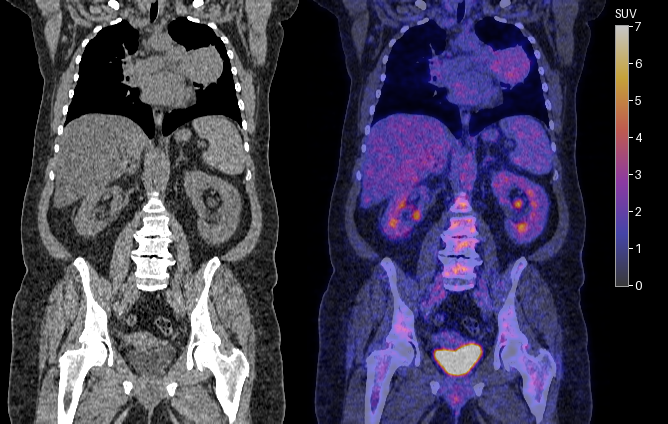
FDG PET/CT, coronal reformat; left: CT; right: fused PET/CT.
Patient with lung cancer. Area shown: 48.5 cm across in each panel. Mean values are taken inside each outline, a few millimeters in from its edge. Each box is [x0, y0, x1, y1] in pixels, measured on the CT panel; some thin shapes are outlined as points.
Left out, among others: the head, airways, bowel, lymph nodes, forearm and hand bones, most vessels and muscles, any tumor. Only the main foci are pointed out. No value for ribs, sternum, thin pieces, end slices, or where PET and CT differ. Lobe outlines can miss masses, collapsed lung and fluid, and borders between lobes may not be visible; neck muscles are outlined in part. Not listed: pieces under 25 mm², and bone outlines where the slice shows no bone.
The plane lies in the middle of the trunk.
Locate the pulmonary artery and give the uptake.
At [128, 56, 162, 72] and [166, 49, 179, 63]; SUVmean 1.4.
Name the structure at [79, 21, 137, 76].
Right upper lobe, SUVmean 0.5.
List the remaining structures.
Left iliopsoas: [171, 218, 201, 310]; SUVmean 1.1
Right femur: [57, 340, 106, 423]; SUVmean 1.4
Left atrium: [143, 71, 181, 104]; SUVmean 1.6
Spleen: [192, 116, 243, 173]; SUVmean 1.8
Liver: [53, 114, 147, 207]; SUVmean 2.0
Right iliac artery: [114, 296, 118, 309]
Right gluteus medius: [45, 266, 78, 354]; SUVmean 0.7
Right inferior pubic (ischiopubic) ramus: [123, 381, 131, 393]
Right iliopsoas: outline 134,216 137,216 137,226 133,233 133,247 130,251 129,264 120,286 109,300 108,309 104,309 93,295 90,270 93,268 103,278 110,277 110,263 112,262 117,238 124,225; SUVmean 1.0
Right thyroid lobe: [143, 0, 149, 8]
Left acetabulum: [197, 364, 200, 367]
Aorta: [151, 148, 167, 188] and [152, 34, 172, 50]; SUVmean 1.9
Right iliac vein: [118, 276, 133, 314]; SUVmean 2.0
Left gluteus minimus: outline 209,304 214,306 217,318 231,341 231,348 227,348 218,337 210,318; SUVmean 0.8
Left iliac vein: [171, 278, 184, 314]; SUVmean 1.7
Right lower lobe: [65, 86, 153, 138]; SUVmean 0.4
Left inferior pubic (ischiopubic) ramus: [166, 383, 176, 395]; SUVmean 1.0
Right ribs: [110, 19, 120, 23] and [93, 26, 100, 31] and [82, 39, 88, 46] and [76, 56, 79, 63] and [74, 73, 78, 80] and [69, 90, 73, 97] and [63, 105, 67, 115] and [58, 126, 62, 134] and [55, 144, 58, 151] and [49, 171, 52, 179]
Right gluteus minimus: outline 80,296 83,296 85,302 83,325 78,339 72,340 63,346 75,322; SUVmean 0.9
Left adrenal gland: [176, 148, 186, 164]
Right kidney: [75, 186, 122, 235]; SUVmean 2.5
Vertebrae (parts of four levels): [143, 191, 163, 211] and [139, 216, 167, 235] and [137, 236, 168, 256] and [135, 257, 168, 277]; SUVmean 2.6
Stomach: [174, 129, 189, 142]; SUVmean 1.7
Left kidney: [184, 171, 240, 243]; SUVmean 2.3
Sacrum: [137, 283, 165, 290]
Left ilium and acetabulum: [187, 257, 219, 369]; SUVmean 1.7
Left gluteus medius: [212, 266, 250, 346]; SUVmean 0.7
Right adrenal gland: [124, 161, 135, 175]
Right clavicle: [109, 0, 117, 8]
Right ilium and acetabulum: outline 77,257 81,257 87,266 90,290 106,315 106,335 111,345 112,355 111,365 107,363 107,356 98,344 79,340 85,327 87,300 79,270 74,264; SUVmean 1.8
Left thyroid lobe: [159, 0, 163, 8]
Left upper lobe: outline 176,19 186,19 190,23 208,26 215,37 220,39 228,58 234,95 213,95 203,100 197,100 196,90 204,90 210,84 213,86 215,84 216,86 220,85 217,81 223,72 223,64 226,60 218,52 215,40 213,44 209,42 206,46 197,46 187,50 183,44 177,42 168,33 169,24; SUVmean 0.5
Left ribs: [187, 17, 198, 22] and [208, 24, 215, 27] and [221, 38, 226, 42] and [227, 51, 231, 57] and [232, 68, 235, 74] and [235, 83, 239, 91] and [238, 99, 243, 110] and [242, 122, 245, 128] and [244, 143, 247, 151] and [246, 171, 250, 179]
Urinary bladder: [127, 343, 174, 370]; peak above SUV 7, the top of the scale
Inferior vena cava: [131, 143, 141, 164]
Left clavicle: [193, 0, 201, 7]
Right middle lobe: [75, 71, 127, 91]; SUVmean 0.7
Left femur: [194, 343, 248, 423]; SUVmean 1.5
Left lower lobe: [162, 96, 241, 134]; SUVmean 0.5
On PET there is increased uptake at [208, 201, 213, 207] and [210, 223, 218, 230], in or next to the left kidney (highest among them: peak SUV 5.5 in this picture). On PET there is increased uptake at [82, 220, 88, 226], [92, 203, 97, 207] and [106, 210, 111, 219], in or next to the right kidney (brightest of these: peak SUV 5.4 in this picture).
A focus of increased uptake lies in the chest, left of the midline, at [199, 71, 210, 76]; peak SUV 3.3 in this picture.